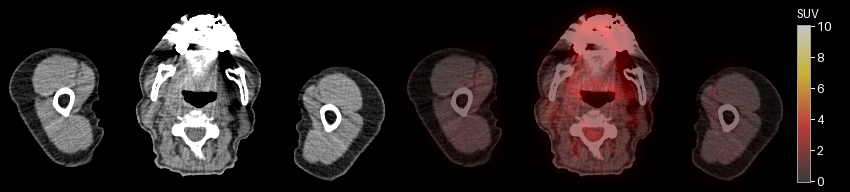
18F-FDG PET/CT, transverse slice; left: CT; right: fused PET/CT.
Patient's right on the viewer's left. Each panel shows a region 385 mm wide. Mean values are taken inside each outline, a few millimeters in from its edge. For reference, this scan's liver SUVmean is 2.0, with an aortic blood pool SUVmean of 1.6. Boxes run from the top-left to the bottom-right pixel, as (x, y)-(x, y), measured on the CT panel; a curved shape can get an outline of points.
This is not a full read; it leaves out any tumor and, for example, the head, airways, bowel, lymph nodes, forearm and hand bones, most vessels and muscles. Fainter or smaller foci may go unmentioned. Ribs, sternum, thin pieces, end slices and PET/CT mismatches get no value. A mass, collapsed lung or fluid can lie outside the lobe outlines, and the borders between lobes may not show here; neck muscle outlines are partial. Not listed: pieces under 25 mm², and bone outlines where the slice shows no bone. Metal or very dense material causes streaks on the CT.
Level of the upper cervical spine.
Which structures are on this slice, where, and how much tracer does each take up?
[{"structure": "left humerus", "location": "(320, 103)-(340, 131)", "uptake": "mean SUV 0.6"}, {"structure": "right humerus", "location": "(53, 87)-(74, 116)", "uptake": "mean SUV 0.7"}, {"structure": "cervical vertebrae (parts of two levels)", "location": "(191, 110)-(199, 113) and outline (185, 115) (194, 118) (205, 115) (213, 118) (209, 124) (218, 127) (218, 136) (208, 137) (200, 147) (204, 159) (196, 156) (181, 136) (173, 134) (174, 124) (182, 122) (177, 117)"}]
Focal uptake at the level of the upper neck, over 4 cm in front of the spine, near the midline, at (183, 20)-(218, 50): SUV up to 3.5 here. Focal uptake at the level of the upper neck, left of the midline, in front of the spine, at (193, 81)-(231, 97): SUV up to 3.5 here. A focus of increased uptake lies at the level of the upper neck, right of the midline, in front of the spine, at (171, 82)-(187, 97); SUV up to 3.2 here. Focal uptake at the level of the upper neck, over 4 cm in front of the spine, at (179, 52)-(183, 59): SUV up to 3.0 here.